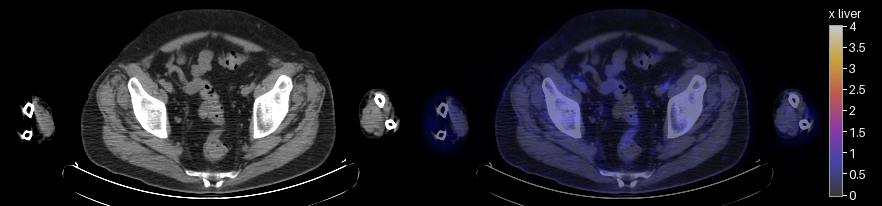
18F-FDG PET/CT, axial view; left: CT; right: fused PET/CT.
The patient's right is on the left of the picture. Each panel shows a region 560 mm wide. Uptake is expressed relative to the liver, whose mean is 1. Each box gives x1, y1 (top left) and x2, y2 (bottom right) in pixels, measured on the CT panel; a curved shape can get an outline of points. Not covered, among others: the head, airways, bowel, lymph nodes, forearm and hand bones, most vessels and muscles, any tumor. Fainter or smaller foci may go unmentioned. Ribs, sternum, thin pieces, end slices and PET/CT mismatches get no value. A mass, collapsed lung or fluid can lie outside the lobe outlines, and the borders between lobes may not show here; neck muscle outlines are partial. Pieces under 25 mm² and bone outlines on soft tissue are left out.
Pelvis.
[{"structure": "left external iliac artery", "location": "x1=250 y1=82 x2=254 y2=88"}, {"structure": "right external iliac artery", "location": "x1=159 y1=80 x2=165 y2=85"}, {"structure": "left external iliac vein", "location": "x1=241 y1=86 x2=251 y2=95"}, {"structure": "right external iliac vein", "location": "x1=164 y1=83 x2=172 y2=92"}, {"structure": "left gluteus maximus", "location": "outline 314,120 317,124 316,132 305,149 266,172 251,178 241,176 247,166 277,150", "uptake": "about 0.2 x liver"}, {"structure": "right gluteus maximus", "location": "outline 105,124 125,138 174,162 184,172 186,179 178,179 153,171 114,153 104,141", "uptake": "about 0.3 x liver"}, {"structure": "left gluteus medius", "location": "outline 310,81 318,87 315,118 298,134 286,138 287,133 296,125 307,107 307,84", "uptake": "about 0.3 x liver"}, {"structure": "right gluteus medius", "location": "x1=99 y1=84 x2=125 y2=132", "uptake": "about 0.3 x liver"}, {"structure": "left gluteus minimus", "location": "outline 301,80 304,81 304,88 300,109 292,123 280,130 291,106 294,88", "uptake": "about 0.3 x liver"}, {"structure": "right gluteus minimus", "location": "outline 118,78 124,82 129,108 142,131 131,127 120,110 116,97", "uptake": "about 0.4 x liver"}, {"structure": "left iliopsoas muscle", "location": "outline 285,64 292,70 292,73 281,75 269,90 256,95 255,87 271,71", "uptake": "about 0.4 x liver"}, {"structure": "right iliopsoas muscle", "location": "x1=128 y1=67 x2=164 y2=100", "uptake": "about 0.5 x liver"}, {"structure": "left iliac bone and acetabulum", "location": "x1=254 y1=76 x2=292 y2=137", "uptake": "about 0.5 x liver"}, {"structure": "right iliac bone", "location": "x1=128 y1=78 x2=166 y2=137", "uptake": "about 0.6 x liver"}, {"structure": "sacrum", "location": "x1=186 y1=171 x2=236 y2=186"}]